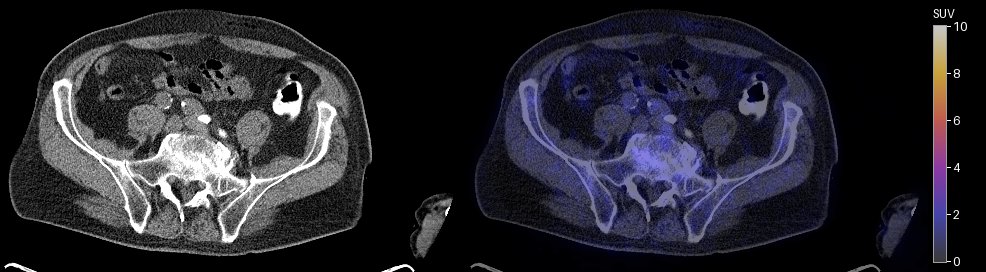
FDG PET/CT, axial view; left: CT; right: fused PET/CT.
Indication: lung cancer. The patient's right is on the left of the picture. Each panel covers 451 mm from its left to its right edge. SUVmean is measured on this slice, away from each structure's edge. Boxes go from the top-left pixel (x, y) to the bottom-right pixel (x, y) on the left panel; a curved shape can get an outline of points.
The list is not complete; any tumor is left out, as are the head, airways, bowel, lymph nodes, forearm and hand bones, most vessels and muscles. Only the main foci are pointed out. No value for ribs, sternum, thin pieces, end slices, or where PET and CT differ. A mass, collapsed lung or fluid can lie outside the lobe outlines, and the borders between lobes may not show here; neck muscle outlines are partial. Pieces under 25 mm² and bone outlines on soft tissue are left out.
Pelvic level.
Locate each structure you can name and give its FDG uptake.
The left common iliac artery is at (181, 98) to (209, 123), SUVmean 1.3. Left iliac artery at (215, 125) to (226, 137). Right iliac artery, (155, 92) to (172, 109), SUVmean 1.2. Left iliac vein: (186, 116) to (208, 135). Right common iliac vein: (164, 116) to (182, 132). Left deep back muscles, (189, 210) to (215, 240), SUVmean 0.7. Right deep back muscles, (150, 202) to (177, 235), SUVmean 0.6. The left gluteus maximus is at (247, 215) to (275, 232). The right gluteus maximus is at (75, 195) to (123, 225), SUVmean 0.5. Left gluteus medius, outline (338, 133) (345, 142) (345, 164) (334, 183) (272, 211) (256, 211) (259, 202) (279, 184) (322, 164), SUVmean 0.7. Right gluteus medius, outline (42, 119) (49, 119) (79, 155) (115, 182) (120, 192) (117, 200) (110, 200) (73, 180) (44, 158) (38, 138), SUVmean 0.7. The left psoas is at (236, 112) to (269, 151), SUVmean 0.4. The left iliacus is at outline (312, 121) (315, 125) (314, 141) (305, 160) (275, 174) (259, 174) (263, 165) (279, 156) (302, 152), SUVmean 0.6. The right psoas is at (129, 105) to (163, 138), SUVmean 0.6. Right iliacus, outline (79, 122) (91, 130) (95, 138) (112, 142) (125, 149) (128, 154) (125, 157) (113, 157) (102, 152) (82, 134), SUVmean 0.5. The left ilium is at outline (318, 99) (328, 102) (335, 110) (325, 154) (311, 166) (292, 172) (267, 188) (246, 213) (234, 240) (224, 241) (219, 213) (249, 186) (252, 176) (272, 178) (306, 160) (318, 126), SUVmean 0.9. The right ilium is at outline (62, 78) (71, 79) (72, 118) (81, 137) (102, 155) (125, 161) (126, 172) (145, 195) (149, 214) (142, 232) (135, 231) (130, 223) (129, 213) (124, 208) (126, 199) (112, 173) (94, 155) (70, 140) (62, 129) (53, 97) (53, 84), SUVmean 1.1. The sacrum is at outline (166, 147) (192, 158) (225, 165) (230, 175) (246, 179) (245, 188) (222, 195) (207, 194) (208, 206) (183, 206) (181, 218) (178, 207) (164, 197) (158, 183) (153, 186) (140, 177) (132, 177) (126, 166) (126, 161) (152, 158) (159, 149), SUVmean 1.2. Vertebra, (172, 133) to (231, 164), SUVmean 1.4.